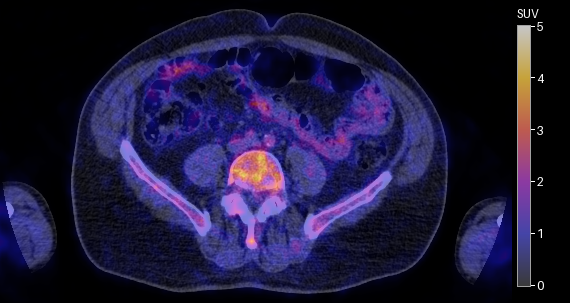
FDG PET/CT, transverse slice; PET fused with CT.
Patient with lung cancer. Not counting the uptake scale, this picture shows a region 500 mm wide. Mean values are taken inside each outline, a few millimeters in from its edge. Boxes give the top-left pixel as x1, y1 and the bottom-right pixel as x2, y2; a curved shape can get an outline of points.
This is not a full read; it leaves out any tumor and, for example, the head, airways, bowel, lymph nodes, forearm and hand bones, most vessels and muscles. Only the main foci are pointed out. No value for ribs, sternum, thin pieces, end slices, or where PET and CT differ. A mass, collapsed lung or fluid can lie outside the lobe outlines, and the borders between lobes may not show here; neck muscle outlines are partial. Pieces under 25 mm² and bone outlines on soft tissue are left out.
Lower abdomen, at the iliac crests.
[{"structure": "left common iliac artery", "location": "x1=263 y1=135 x2=276 y2=146"}, {"structure": "right common iliac artery", "location": "x1=244 y1=130 x2=256 y2=142"}, {"structure": "left common iliac vein", "location": "x1=246 y1=141 x2=260 y2=146"}, {"structure": "right common iliac vein", "location": "x1=228 y1=139 x2=243 y2=152"}, {"structure": "left deep back muscles", "location": "x1=261 y1=216 x2=305 y2=269", "uptake": "SUVmean 0.9"}, {"structure": "right deep back muscles", "location": "x1=206 y1=212 x2=243 y2=266", "uptake": "SUVmean 0.8"}, {"structure": "left gluteus medius", "location": "outline 377,204 379,206 376,211 357,225 331,231 331,227 336,226 348,216 370,209"}, {"structure": "right gluteus medius", "location": "outline 124,166 187,216 190,228 180,228 155,214 124,182 121,172", "uptake": "SUVmean 0.7"}, {"structure": "left psoas", "location": "x1=288 y1=147 x2=323 y2=194", "uptake": "SUVmean 0.9"}, {"structure": "right psoas", "location": "x1=186 y1=146 x2=225 y2=185", "uptake": "SUVmean 0.9"}, {"structure": "left ilium", "location": "outline 385,170 390,170 390,182 368,202 332,220 314,239 306,237 303,227 309,215 317,215 356,195", "uptake": "SUVmean 1.6"}, {"structure": "right ilium", "location": "outline 123,138 128,138 140,162 152,175 201,213 207,213 211,224 207,234 201,237 185,212 138,177 120,152", "uptake": "SUVmean 1.6"}, {"structure": "vertebrae (parts of two levels)", "location": "x1=229 y1=150 x2=283 y2=191 and outline 237,198 242,199 243,205 253,216 253,240 256,243 254,248 246,245 249,224 243,222 237,212 234,214 229,212 234,199 and x1=274 y1=198 x2=285 y2=209 and x1=258 y1=199 x2=279 y2=220 and x1=223 y1=199 x2=228 y2=211", "uptake": "SUVmean 2.8"}]